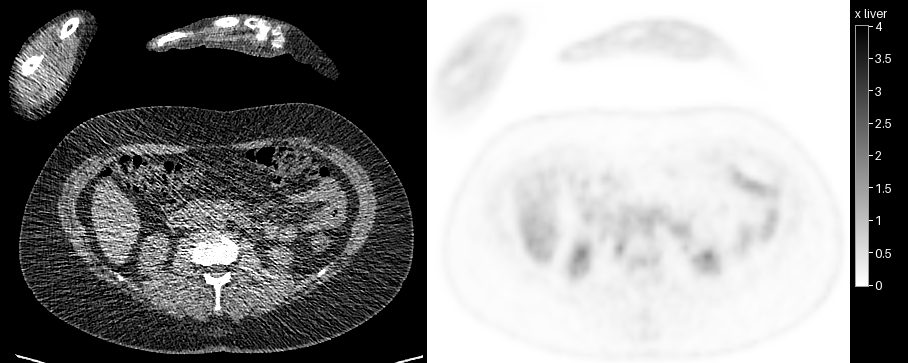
18F-FDG PET/CT, axial slice; left: CT; right: PET, darker meaning more uptake.
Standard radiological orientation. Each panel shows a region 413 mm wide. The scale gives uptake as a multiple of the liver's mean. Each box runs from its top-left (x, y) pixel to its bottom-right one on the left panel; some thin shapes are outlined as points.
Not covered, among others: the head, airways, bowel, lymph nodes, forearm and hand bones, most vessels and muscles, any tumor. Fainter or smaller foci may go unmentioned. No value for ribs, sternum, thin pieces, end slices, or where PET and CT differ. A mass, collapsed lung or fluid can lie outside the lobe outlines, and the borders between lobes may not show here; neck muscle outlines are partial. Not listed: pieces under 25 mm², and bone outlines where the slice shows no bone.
The slice passes through the abdomen.
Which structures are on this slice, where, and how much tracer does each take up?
Left kidney (268, 245) to (295, 267): mean uptake 1.2 times the liver's. Right kidney, (137, 233) to (169, 273), mean uptake 1.1 times the liver's. The liver is at (91, 175) to (141, 264), mean uptake on this slice 0.7 times the whole liver's mean. Aorta: (211, 212) to (226, 227). Inferior vena cava at (185, 216) to (207, 229). Left deep back muscles (224, 280) to (286, 316): mean uptake 0.2 times the liver's. Right deep back muscles, (148, 285) to (214, 316), mean uptake 0.2 times the liver's. Left psoas, (239, 240) to (260, 270), mean uptake 0.2 times the liver's. The right psoas is at (173, 239) to (192, 275), mean uptake 0.2 times the liver's. Vertebra, (193, 242) to (237, 265) and outline (205, 274) (215, 279) (229, 274) (229, 279) (220, 286) (220, 296) (218, 297) (220, 309) (215, 310) (215, 286) (205, 281), mean uptake 0.7 times the liver's.